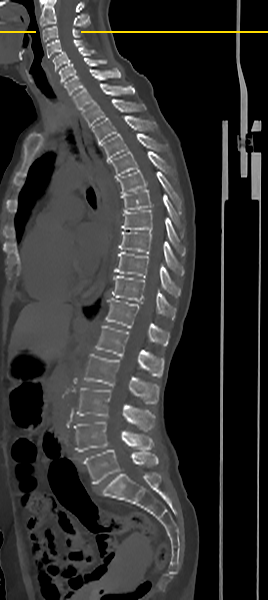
The yellow line on this side view shows where the following axial slice lies.
The line runs through the body of C3.
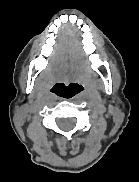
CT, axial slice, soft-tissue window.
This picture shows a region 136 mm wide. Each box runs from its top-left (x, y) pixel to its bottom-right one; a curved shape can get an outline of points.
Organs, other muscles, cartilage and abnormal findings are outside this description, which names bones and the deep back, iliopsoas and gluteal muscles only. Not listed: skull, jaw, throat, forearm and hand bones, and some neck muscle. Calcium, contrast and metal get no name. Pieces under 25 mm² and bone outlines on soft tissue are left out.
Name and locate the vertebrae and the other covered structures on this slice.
The C3 vertebra is at (40, 101) to (90, 141).